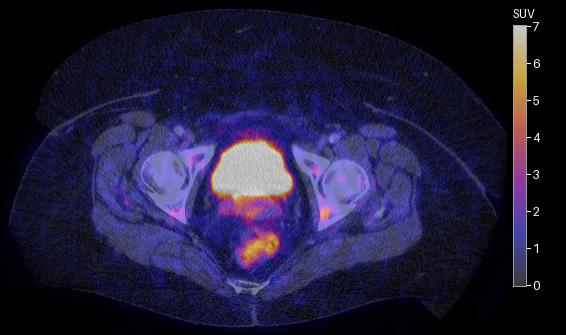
PET/CT with FDG, axial view; fused image.
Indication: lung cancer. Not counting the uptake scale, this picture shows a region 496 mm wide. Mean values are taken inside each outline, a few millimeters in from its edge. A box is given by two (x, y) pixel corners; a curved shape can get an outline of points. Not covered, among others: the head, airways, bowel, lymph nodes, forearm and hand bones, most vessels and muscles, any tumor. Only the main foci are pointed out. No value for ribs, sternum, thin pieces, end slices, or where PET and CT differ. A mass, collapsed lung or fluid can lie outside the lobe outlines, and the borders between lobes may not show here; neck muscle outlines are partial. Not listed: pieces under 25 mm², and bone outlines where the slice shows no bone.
Pelvis.
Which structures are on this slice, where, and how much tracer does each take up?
Outlined structures:
Urinary bladder: (211, 141)-(292, 190); peak above SUV 7, the top of the scale
Left femoral artery: (330, 133)-(340, 142)
Right femoral artery: (174, 126)-(183, 134)
Left femoral vein: (316, 135)-(327, 148)
Right femoral vein: (184, 130)-(195, 140)
Left gluteus maximus: outline (408, 220) (415, 224) (418, 234) (401, 251) (341, 266) (293, 291) (283, 294) (271, 291) (274, 281) (313, 247) (334, 238) (387, 229); SUVmean 0.8
Right gluteus maximus: (99, 216)-(223, 291); SUVmean 0.9
Left gluteus medius: (374, 216)-(390, 226)
Right gluteus medius: (96, 164)-(129, 215); SUVmean 1.2
Right gluteus minimus: (123, 181)-(142, 205)
Left iliopsoas: (334, 135)-(367, 163); SUVmean 0.9
Right iliopsoas: (148, 124)-(175, 146); SUVmean 0.8
Left hip bone around the acetabulum: outline (293, 144) (329, 161) (329, 168) (319, 175) (319, 189) (322, 192) (324, 189) (331, 200) (353, 206) (347, 214) (323, 229) (317, 229) (320, 215) (316, 192) (310, 176) (294, 159); SUVmean 2.0
Right hip bone around the acetabulum: outline (211, 144) (215, 146) (212, 157) (196, 172) (187, 193) (184, 204) (186, 223) (180, 222) (160, 208) (153, 195) (175, 189) (184, 170) (187, 171) (185, 164) (182, 166) (177, 159) (180, 152); SUVmean 1.6
Coccyx or lowest sacrum: (230, 280)-(266, 292)
Left femur: (322, 160)-(369, 207) and (376, 209)-(382, 216); SUVmean 1.3
Right femur: (140, 151)-(185, 195); SUVmean 1.1
There is also increased uptake at (245, 235)-(276, 258) (peak SUV 5.9 in this picture), outside the named organs.